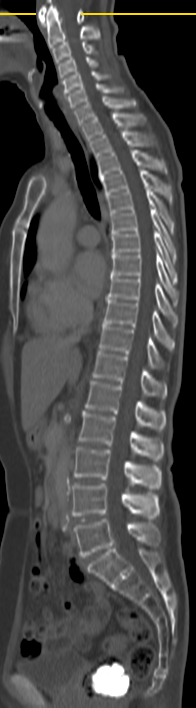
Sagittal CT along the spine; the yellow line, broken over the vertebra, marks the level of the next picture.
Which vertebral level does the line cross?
Level: C1.
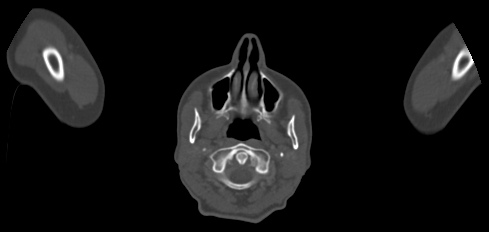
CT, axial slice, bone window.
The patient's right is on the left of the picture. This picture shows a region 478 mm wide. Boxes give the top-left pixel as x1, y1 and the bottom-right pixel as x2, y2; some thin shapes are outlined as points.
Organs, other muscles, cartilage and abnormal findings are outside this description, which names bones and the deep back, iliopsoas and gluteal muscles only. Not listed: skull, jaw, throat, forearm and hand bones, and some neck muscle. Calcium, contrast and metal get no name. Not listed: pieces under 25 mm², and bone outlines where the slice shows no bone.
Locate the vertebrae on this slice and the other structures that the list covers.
[{"structure": "C1 vertebra", "location": "x1=202 y1=144 x2=269 y2=174 and x1=220 y1=178 x2=253 y2=189"}, {"structure": "part of C2", "location": "x1=236 y1=152 x2=247 y2=163"}, {"structure": "left humerus", "location": "x1=451 y1=48 x2=473 y2=81"}, {"structure": "right humerus", "location": "x1=42 y1=45 x2=64 y2=82"}]